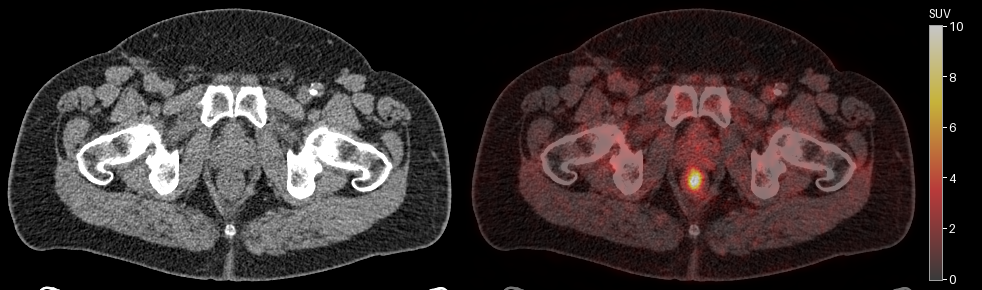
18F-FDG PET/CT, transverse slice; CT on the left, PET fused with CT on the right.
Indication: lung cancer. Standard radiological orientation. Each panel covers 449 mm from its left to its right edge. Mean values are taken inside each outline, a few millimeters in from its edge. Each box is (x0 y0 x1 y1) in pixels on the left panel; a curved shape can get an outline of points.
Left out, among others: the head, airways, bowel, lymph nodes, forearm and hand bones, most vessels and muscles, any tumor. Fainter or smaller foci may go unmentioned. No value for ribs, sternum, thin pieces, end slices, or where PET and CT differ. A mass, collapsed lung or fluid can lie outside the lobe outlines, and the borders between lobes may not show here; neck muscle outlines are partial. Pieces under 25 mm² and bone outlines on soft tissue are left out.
Pelvis.
Left femoral artery: (310 83 323 95). Right femoral artery at (145 76 160 90). Left femoral vein at (298 86 310 102). The right femoral vein is at (159 82 173 95). Left gluteus maximus, (248 183 401 253), mean SUV 0.8. The right gluteus maximus is at (62 179 210 249), mean SUV 0.7. The left iliopsoas muscle is at (324 94 363 135), mean SUV 1.1. The right iliopsoas muscle is at (114 88 144 118), mean SUV 1.1. The left acetabulum and ischium are at (287 150 321 199), mean SUV 1.1. The left pubis is at (234 86 266 127), mean SUV 1.4. Right ischium (148 150 178 195): mean SUV 1.2. Right pubis (201 85 232 125): mean SUV 1.8. Coccyx or lowest sacrum: (225 225 233 235). Left femur, (304 126 391 191), mean SUV 0.8. Right femur, (76 122 161 184), mean SUV 0.9.
There is increased uptake outside the named organs at (223 167 238 190) (peak above the display maximum of SUV 10).